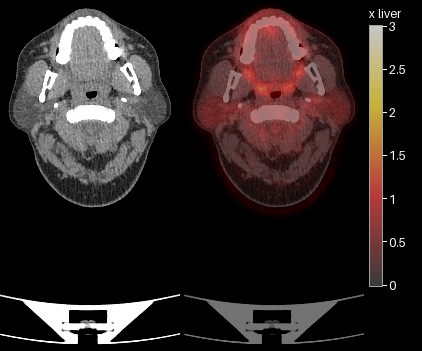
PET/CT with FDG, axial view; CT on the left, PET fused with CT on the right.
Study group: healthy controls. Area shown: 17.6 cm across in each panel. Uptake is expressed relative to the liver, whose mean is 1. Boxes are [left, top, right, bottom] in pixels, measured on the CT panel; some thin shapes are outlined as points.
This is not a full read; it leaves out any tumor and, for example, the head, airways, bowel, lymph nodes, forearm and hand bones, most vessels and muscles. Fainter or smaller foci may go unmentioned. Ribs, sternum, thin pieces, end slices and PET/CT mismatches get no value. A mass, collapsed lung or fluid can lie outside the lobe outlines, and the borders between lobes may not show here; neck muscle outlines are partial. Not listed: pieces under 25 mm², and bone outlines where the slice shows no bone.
Level of the upper cervical spine.
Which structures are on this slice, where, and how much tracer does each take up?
Cervical vertebrae (parts of two levels): [76, 106, 105, 118] and [67, 111, 73, 122] and [108, 111, 114, 120]; about 0.5 x liver